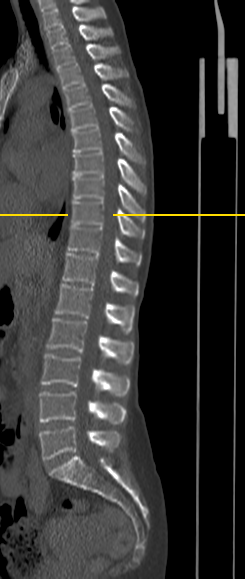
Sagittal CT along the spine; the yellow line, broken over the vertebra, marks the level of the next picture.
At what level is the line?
The slice is at T10.
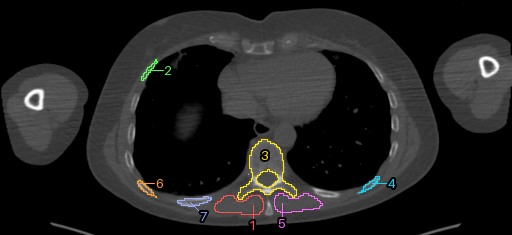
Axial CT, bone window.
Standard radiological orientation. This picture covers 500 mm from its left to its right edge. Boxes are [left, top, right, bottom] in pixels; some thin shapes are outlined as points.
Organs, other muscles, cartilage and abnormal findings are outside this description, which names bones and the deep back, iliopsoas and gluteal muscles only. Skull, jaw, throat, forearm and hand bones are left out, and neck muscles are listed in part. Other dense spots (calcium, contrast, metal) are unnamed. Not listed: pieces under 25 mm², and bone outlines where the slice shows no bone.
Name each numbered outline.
1: right deep back muscles
2: right 5th rib
3: T10 vertebra
4: left 9th rib
5: left deep back muscles
6: right 9th rib
7: right 10th rib
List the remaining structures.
Part of T9: [264, 201, 273, 214]
Left 5th rib: [368, 61, 382, 82]
Left 6th rib: [388, 90, 396, 108]
Left 7th rib: [392, 115, 397, 131]
Left 8th rib: [389, 141, 397, 160]
Left 10th rib: [313, 189, 339, 197]
Right 6th rib: [131, 93, 139, 111]
Right 7th rib: [127, 124, 134, 142]
Right 8th rib: [124, 150, 133, 171]
Sternum: [246, 43, 269, 53]
Left humerus: [478, 55, 499, 78]
Right humerus: [23, 88, 44, 110]